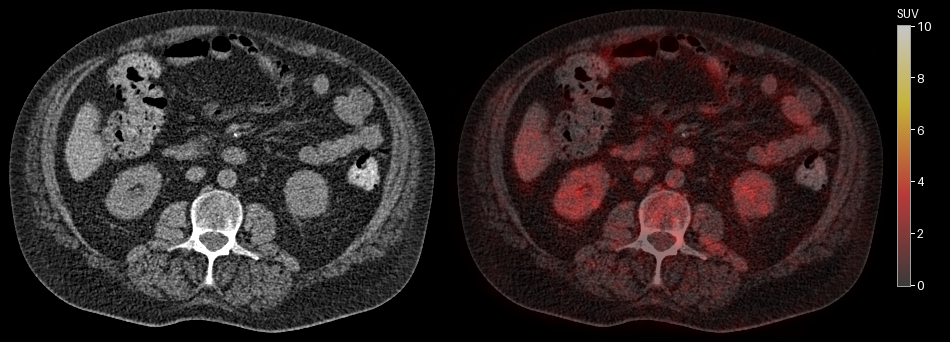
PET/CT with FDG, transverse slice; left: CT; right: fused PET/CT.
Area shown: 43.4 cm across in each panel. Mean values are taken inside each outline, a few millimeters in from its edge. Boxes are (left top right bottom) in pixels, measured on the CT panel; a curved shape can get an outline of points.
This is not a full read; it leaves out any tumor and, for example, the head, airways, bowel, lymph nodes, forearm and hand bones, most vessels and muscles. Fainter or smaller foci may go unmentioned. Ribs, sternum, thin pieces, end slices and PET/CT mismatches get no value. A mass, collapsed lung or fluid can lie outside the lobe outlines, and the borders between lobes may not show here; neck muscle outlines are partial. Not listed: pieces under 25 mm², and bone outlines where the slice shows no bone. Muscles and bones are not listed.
The slice passes through the abdomen.
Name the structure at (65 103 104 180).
Liver.
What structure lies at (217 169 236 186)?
Aorta, SUVmean 1.5.
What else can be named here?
Inferior vena cava: (186 166 205 180)
Right kidney: (106 166 161 217); SUVmean 2.2
Left kidney: (285 171 327 217); SUVmean 2.2
Pancreas: (189 141 202 146)